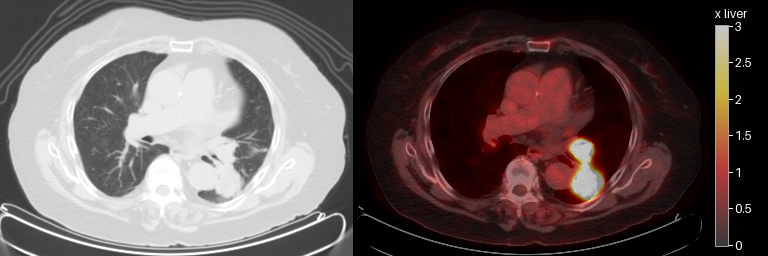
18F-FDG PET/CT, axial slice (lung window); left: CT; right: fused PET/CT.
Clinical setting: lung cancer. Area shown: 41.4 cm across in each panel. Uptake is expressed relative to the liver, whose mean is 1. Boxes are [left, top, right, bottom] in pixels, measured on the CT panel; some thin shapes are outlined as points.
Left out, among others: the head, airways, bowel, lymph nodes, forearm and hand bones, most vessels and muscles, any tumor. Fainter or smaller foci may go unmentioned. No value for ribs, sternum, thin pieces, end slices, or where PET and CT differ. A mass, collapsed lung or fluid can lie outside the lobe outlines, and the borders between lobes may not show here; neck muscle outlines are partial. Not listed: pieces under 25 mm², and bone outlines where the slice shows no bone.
Chest.
[{"structure": "lower lobe of the left lung", "location": "[238, 158, 262, 181] and [198, 190, 223, 203] and [202, 157, 211, 163]"}, {"structure": "lower lobe of the right lung", "location": "[78, 139, 168, 197]", "uptake": "about 0.3 x liver"}, {"structure": "upper lobe of the left lung", "location": "[221, 58, 274, 159]", "uptake": "about 0.3 x liver"}, {"structure": "upper lobe of the right lung", "location": "[73, 50, 166, 145]", "uptake": "about 0.2 x liver"}, {"structure": "aorta", "location": "[148, 71, 179, 103] and [188, 162, 214, 189]", "uptake": "about 0.8 x liver"}, {"structure": "pulmonary artery", "location": "[136, 72, 211, 133]", "uptake": "about 0.8 x liver"}, {"structure": "left paraspinal muscles", "location": "[166, 203, 196, 221]", "uptake": "about 0.6 x liver"}, {"structure": "right paraspinal muscles", "location": "[133, 201, 158, 219]", "uptake": "about 0.4 x liver"}, {"structure": "left scapula", "location": "[255, 159, 294, 192]"}, {"structure": "right scapula", "location": "outline 50,143 57,149 61,160 69,173 74,177 80,178 83,184 75,181 66,173 60,160 50,152 48,148"}, {"structure": "sternum", "location": "[169, 41, 193, 51]"}, {"structure": "vertebrae (parts of two levels)", "location": "[151, 158, 176, 175] and [140, 172, 184, 204] and [159, 203, 164, 215]"}, {"structure": "right ribs", "location": "[84, 55, 113, 81] and [67, 101, 73, 123] and [68, 136, 76, 157] and outline 74,161 96,190 97,197 89,192 79,179 74,169"}, {"structure": "left ribs", "location": "[250, 68, 272, 99] and [271, 128, 279, 152] and [252, 168, 266, 186] and [215, 197, 242, 211]"}]
Increased uptake in the chest, left of the midline, next to the lower lobe of the left lung and the upper lobe of the left lung covers [211, 137, 247, 201] (peak above the display maximum of 3 x liver).